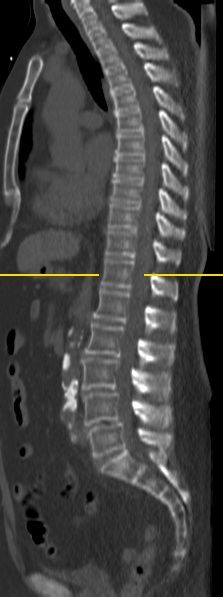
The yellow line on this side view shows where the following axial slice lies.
The line crosses the T12 vertebral body.
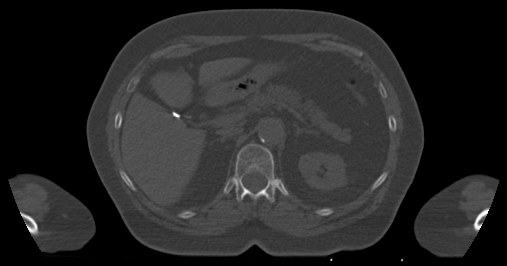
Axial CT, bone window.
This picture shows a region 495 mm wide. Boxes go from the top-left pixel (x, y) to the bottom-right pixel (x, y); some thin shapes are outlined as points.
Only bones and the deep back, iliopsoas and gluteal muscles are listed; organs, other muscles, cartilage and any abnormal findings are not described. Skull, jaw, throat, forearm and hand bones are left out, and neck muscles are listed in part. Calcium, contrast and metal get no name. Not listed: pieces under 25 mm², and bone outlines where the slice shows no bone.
Anatomy:
T12 vertebra: (235, 143) to (274, 201)
Left 8th rib: (379, 82) to (386, 96)
Left 9th rib: (389, 115) to (395, 130)
Left 10th rib: (372, 172) to (386, 188)
Left 11th rib: (316, 209) to (332, 214)
Left 12th rib: (276, 179) to (288, 194)
Right 8th rib: (127, 78) to (137, 90)
Right 9th rib: (115, 112) to (121, 127)
Right 10th rib: (119, 169) to (134, 190)
Right 11th rib: (178, 211) to (194, 218)
Right 12th rib: (224, 179) to (233, 192)
Left humerus: (474, 215) to (481, 228)
Right humerus: (25, 215) to (37, 234)
Left deep back muscles: (259, 200) to (312, 231)
Right deep back muscles: (196, 200) to (249, 231)